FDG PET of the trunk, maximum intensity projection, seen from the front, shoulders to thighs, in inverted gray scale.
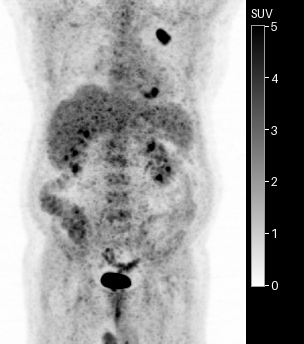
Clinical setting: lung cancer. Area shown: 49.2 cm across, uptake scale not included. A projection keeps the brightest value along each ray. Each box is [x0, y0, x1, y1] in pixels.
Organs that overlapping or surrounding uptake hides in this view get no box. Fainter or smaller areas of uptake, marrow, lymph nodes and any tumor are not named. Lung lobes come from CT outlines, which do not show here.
Visible uptake, head to foot:
Liver: [44, 84, 154, 173]; projected value about SUV 3.0
Spleen: [140, 101, 194, 159]; projected value about SUV 2.5
Right kidney: [55, 118, 97, 179]; peak above SUV 5, the top of the scale
Left kidney: [140, 133, 178, 188]; peak above SUV 5, the top of the scale
Urinary bladder: [99, 265, 131, 294]; peak above SUV 5, the top of the scale
Focal uptake in the left lung field, in or next to the left upper lobe, at [155, 29, 170, 44]: peak above SUV 5, the top of the scale.
Further areas of uptake project over the abdomen or pelvis at [114, 299, 121, 320], [126, 260, 137, 268] and [122, 265, 125, 270]; brightest of these: peak above SUV 5, the top of the scale.